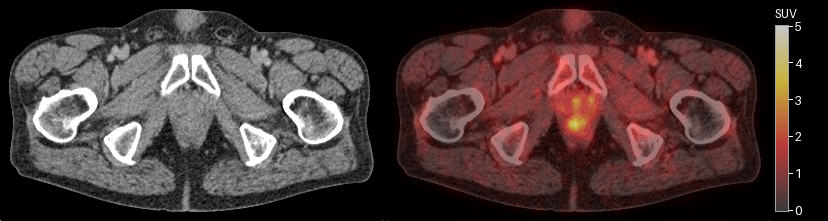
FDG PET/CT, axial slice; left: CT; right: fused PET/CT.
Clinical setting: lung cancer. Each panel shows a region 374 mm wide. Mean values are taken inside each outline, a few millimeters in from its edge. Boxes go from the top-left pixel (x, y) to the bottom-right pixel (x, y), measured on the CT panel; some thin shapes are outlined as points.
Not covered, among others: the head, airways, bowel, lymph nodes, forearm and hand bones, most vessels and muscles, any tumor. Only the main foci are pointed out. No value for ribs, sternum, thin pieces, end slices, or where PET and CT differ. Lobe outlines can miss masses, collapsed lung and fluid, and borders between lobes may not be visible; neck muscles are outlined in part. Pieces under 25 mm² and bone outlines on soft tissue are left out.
Pelvis.
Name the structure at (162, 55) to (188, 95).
Right pubis, mean SUV 1.6.
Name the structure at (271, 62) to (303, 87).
Left iliopsoas muscle, mean SUV 0.7.
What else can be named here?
Right femur: (33, 87) to (97, 142); mean SUV 0.4
Right ischium: (103, 122) to (141, 164); mean SUV 0.9
Left gluteus maximus: (207, 143) to (352, 195); mean SUV 0.5
Left femur: (283, 89) to (343, 143); mean SUV 0.4
Left pubis: (192, 53) to (219, 98); mean SUV 1.6
Left ischium: (240, 124) to (276, 166); mean SUV 0.9
Right gluteus maximus: (33, 145) to (170, 193); mean SUV 0.6
Right iliopsoas muscle: (76, 60) to (106, 85); mean SUV 0.8